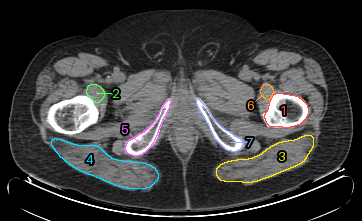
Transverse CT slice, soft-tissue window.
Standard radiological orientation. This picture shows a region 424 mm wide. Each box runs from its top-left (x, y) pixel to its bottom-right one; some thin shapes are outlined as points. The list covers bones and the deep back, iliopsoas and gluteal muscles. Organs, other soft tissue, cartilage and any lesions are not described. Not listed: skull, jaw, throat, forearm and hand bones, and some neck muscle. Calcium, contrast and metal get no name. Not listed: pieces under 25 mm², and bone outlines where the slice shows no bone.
The slice passes through the pelvis.
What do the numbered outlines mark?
1: left femur
2: right iliopsoas
3: left gluteus maximus
4: right gluteus maximus
5: right inferior pubic (ischiopubic) ramus and ischium
6: left iliopsoas
7: left inferior pubic (ischiopubic) ramus and ischium
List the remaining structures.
Right femur: (47, 96) to (98, 134)